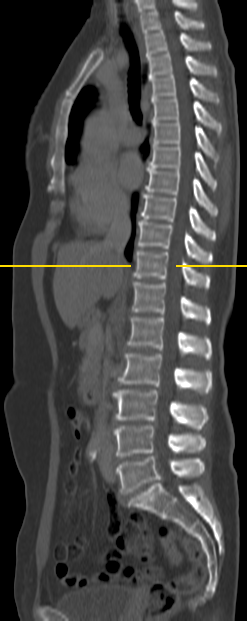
Sagittal CT along the spine; the yellow line, broken over the vertebra, marks the level of the next picture.
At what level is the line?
The slice is at T11.
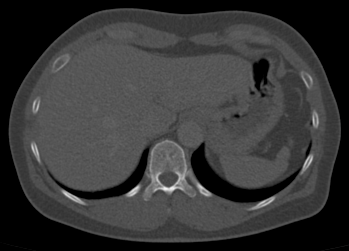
CT, axial slice, bone window.
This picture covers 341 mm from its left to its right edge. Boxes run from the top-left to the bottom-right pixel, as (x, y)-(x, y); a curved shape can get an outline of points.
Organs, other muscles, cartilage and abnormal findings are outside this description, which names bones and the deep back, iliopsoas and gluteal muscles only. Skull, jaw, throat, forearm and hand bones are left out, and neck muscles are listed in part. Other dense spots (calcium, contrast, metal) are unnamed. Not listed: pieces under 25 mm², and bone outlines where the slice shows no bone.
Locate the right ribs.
At (53, 54)-(68, 71) and (33, 97)-(39, 111) and (31, 142)-(39, 162) and (125, 185)-(141, 196) and (60, 189)-(84, 204).
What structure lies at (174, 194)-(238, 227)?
Left paraspinal muscles.
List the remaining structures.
Left ribs: (300, 71)-(312, 87) and (313, 109)-(318, 127) and (300, 154)-(313, 173) and (187, 170)-(212, 196) and (248, 195)-(275, 210)
T11: (143, 140)-(195, 199)
Right paraspinal muscles: (99, 194)-(165, 225)